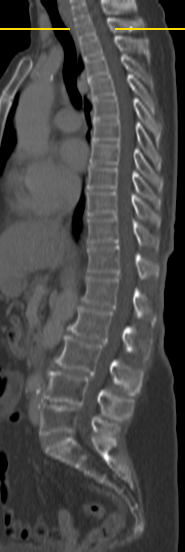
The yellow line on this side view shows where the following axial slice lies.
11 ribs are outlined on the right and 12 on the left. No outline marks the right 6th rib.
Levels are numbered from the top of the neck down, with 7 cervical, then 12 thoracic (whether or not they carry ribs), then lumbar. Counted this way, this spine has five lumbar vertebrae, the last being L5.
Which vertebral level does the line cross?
Level: T2.
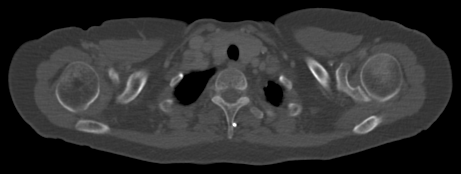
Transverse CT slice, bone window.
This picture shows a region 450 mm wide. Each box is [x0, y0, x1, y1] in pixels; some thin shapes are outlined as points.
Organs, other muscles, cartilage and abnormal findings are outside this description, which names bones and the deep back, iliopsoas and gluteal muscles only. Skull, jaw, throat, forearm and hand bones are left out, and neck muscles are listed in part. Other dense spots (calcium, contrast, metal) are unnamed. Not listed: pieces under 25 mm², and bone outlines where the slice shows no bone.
The T2 vertebra is at [214, 67, 246, 91] and outline 217,95 227,103 235,103 242,96 249,98 249,102 236,110 230,137 227,115 221,106 211,100. Part of T3: [251, 107, 262, 117]. Left 1st rib: [279, 76, 290, 89]. Left 2nd rib: [288, 103, 299, 116]. The left 3rd rib is at [266, 109, 273, 115]. The right 1st rib is at [170, 73, 182, 86]. Right 2nd rib: [159, 100, 172, 111]. The left clavicle is at [305, 56, 328, 86]. Right clavicle: [117, 69, 148, 102]. Left humerus at [360, 53, 401, 102]. Right humerus at [56, 61, 100, 112]. Left scapula at [335, 66, 373, 102] and [353, 115, 381, 134]. The right scapula is at [77, 120, 109, 133] and [109, 69, 119, 85]. The left deep back muscles are at [237, 110, 259, 132]. The right deep back muscles are at [196, 106, 224, 131].